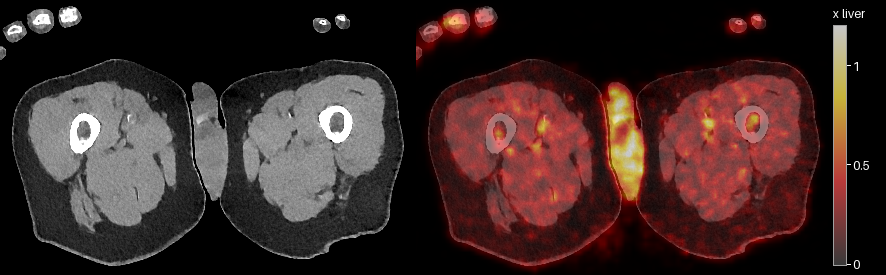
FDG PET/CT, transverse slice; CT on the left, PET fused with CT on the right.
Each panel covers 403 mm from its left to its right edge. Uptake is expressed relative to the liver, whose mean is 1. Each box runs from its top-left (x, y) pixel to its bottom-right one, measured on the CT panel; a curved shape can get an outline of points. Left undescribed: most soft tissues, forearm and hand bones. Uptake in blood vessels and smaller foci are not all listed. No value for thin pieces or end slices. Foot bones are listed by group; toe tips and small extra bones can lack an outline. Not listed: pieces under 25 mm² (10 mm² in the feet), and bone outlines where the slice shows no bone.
Thighs.
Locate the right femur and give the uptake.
At (70, 111) to (99, 153); about 0.3 x liver.
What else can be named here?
Left femur: (318, 103) to (353, 142); about 0.4 x liver
There is a focus of increased uptake between the thighs (peak above the display maximum of 1.2 x liver), at (195, 130) to (226, 181).